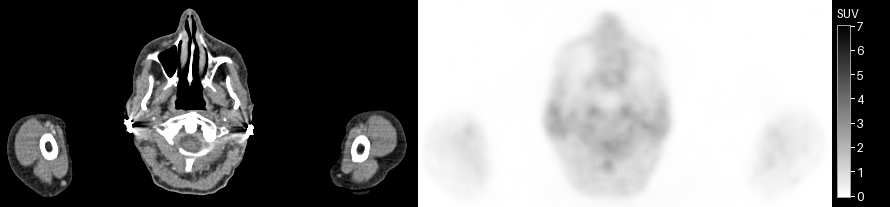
[18F]FDG PET/CT, transverse slice; left: CT; right: PET, darker meaning more uptake.
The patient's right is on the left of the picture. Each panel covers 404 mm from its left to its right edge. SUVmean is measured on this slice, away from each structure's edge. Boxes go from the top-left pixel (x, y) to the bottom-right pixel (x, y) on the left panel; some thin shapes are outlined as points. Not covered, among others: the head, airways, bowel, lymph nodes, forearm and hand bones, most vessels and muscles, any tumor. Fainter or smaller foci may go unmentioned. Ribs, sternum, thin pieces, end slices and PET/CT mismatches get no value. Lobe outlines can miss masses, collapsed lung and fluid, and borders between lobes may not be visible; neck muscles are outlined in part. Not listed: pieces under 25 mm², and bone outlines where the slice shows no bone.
Level of the upper cervical spine.
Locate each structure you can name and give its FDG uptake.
The left humerus is at (351, 135) to (369, 162), SUVmean 0.8. The right humerus is at (40, 134) to (57, 159), SUVmean 0.9. The cervical vertebrae (parts of two levels) are at outline (189, 112) (196, 112) (215, 126) (227, 129) (227, 133) (211, 140) (204, 155) (181, 153) (154, 128) (158, 123) and (185, 122) to (196, 131) and (186, 159) to (193, 170), SUVmean 1.9.